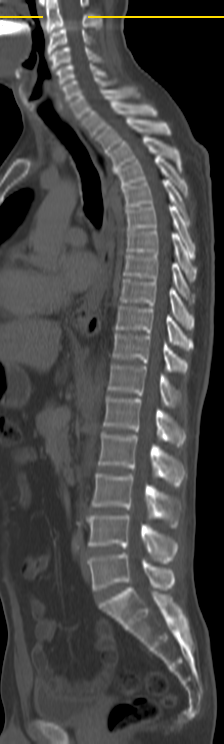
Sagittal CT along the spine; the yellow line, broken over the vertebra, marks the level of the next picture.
The slice is at C2.
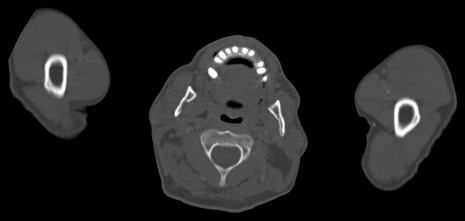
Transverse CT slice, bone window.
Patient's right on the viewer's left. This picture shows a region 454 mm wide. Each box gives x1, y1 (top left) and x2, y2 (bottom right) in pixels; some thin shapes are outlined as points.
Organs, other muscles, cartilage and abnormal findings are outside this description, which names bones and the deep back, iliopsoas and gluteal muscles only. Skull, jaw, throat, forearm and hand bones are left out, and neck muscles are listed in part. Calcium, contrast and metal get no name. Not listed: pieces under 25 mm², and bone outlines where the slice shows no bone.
C2 vertebra: outline 208,130 230,131 251,137 250,152 239,164 228,171 222,185 219,184 220,173 216,165 221,166 223,170 235,165 239,161 240,150 236,145 217,144 211,148 209,158 200,141 202,133. Left humerus: x1=393 y1=96 x2=420 y2=138. Right humerus at x1=44 y1=52 x2=67 y2=98.